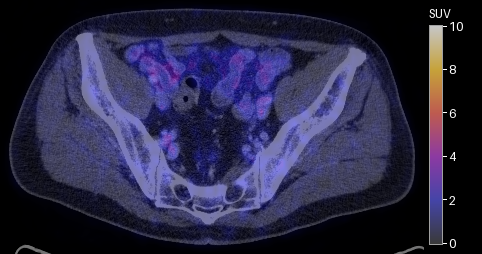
PET/CT with FDG, axial slice; PET fused with CT.
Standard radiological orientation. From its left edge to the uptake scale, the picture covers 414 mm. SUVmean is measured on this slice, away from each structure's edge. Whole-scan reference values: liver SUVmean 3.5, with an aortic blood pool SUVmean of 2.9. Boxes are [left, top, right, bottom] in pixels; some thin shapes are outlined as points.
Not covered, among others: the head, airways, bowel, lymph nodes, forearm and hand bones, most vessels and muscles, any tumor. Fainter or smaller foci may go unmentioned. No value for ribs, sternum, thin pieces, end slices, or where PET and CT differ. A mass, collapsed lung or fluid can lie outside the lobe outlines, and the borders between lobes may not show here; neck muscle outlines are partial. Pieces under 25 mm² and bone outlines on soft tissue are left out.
The slice passes through the pelvis.
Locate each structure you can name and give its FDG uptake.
Left iliac artery at [263, 95, 271, 104]. The right iliac artery is at [149, 75, 156, 82]. The left iliac vein is at [256, 100, 268, 119]. Right iliac vein: [154, 89, 168, 108]. Left deep back muscles at [226, 214, 242, 222]. Right deep back muscles at [171, 211, 193, 219]. Left gluteus maximus outline 360,161 381,163 378,179 352,190 309,199 275,221 260,222 257,219 305,175: SUVmean 0.6. Right gluteus maximus outline 43,145 71,149 113,169 144,195 151,208 158,212 158,219 140,216 105,194 72,184 52,173 42,157: SUVmean 0.7. Left gluteus medius [302, 88, 387, 168]: SUVmean 0.8. The right gluteus medius is at outline 54,74 58,75 65,107 105,138 121,155 118,160 105,159 79,145 59,144 42,136 37,120 40,94 46,78, SUVmean 0.8. Left gluteus minimus, outline 360,69 365,69 370,75 370,87 365,92 359,113 344,127 322,139 314,139 348,104 354,75, SUVmean 0.9. Right gluteus minimus outline 69,54 74,55 78,66 82,96 110,129 110,134 100,131 71,104 63,71 63,63: SUVmean 0.8. Left iliopsoas, [274, 49, 344, 117], SUVmean 0.7. Right iliopsoas [100, 51, 150, 114]: SUVmean 0.8. Left ilium outline 349,49 358,49 365,57 355,69 341,113 305,143 275,193 262,202 260,155 263,149 285,123 313,104 331,74 348,56: SUVmean 1.4. Right ilium, outline 83,32 91,34 111,96 126,112 141,121 155,141 158,155 153,175 155,188 148,196 129,168 114,131 83,96 82,61 75,39, SUVmean 1.4. Sacrum [156, 146, 259, 224]: SUVmean 1.2.